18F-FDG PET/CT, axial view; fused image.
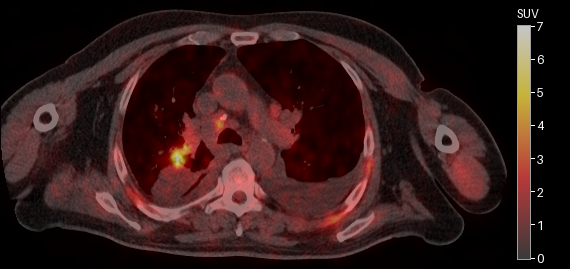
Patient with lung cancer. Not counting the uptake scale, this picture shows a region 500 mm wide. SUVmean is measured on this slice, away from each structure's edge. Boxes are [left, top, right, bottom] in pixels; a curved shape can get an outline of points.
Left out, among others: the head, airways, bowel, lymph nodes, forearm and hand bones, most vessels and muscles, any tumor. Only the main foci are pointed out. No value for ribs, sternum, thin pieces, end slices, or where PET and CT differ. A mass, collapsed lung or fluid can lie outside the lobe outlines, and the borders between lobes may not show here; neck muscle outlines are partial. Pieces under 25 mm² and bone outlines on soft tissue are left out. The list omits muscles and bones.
The slice passes through the chest.
Lower lobe of the left lung [281, 147, 360, 181]: mean SUV 0.8. The upper lobe of the left lung is at [238, 39, 364, 154], mean SUV 0.6. The upper lobe of the right lung is at [123, 46, 223, 192] and [190, 143, 211, 170] and [155, 154, 167, 168], mean SUV 0.6. Aorta [214, 75, 250, 109] and [246, 140, 274, 171]: mean SUV 0.9. Pulmonary artery: [252, 101, 287, 143].
A focus of increased uptake lies in the chest, right of the midline, next to the upper lobe of the right lung, at [169, 131, 193, 169]; SUV up to 6.8 here. Focal uptake in the chest, right of the midline, at [215, 117, 224, 130]: SUV up to 4.0 here. A focus of increased uptake lies in the chest, left of the midline, at [326, 211, 345, 223]; SUV up to 3.7 here.